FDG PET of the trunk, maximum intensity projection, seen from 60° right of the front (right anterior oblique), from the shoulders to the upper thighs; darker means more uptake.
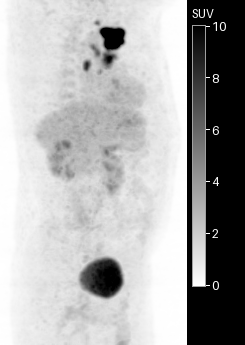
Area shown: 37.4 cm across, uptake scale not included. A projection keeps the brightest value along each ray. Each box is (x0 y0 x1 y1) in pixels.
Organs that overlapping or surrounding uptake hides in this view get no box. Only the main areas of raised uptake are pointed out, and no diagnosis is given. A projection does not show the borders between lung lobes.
From top to bottom:
- Liver: (33 95 150 183); around SUV 2.8 as projected
- Right kidney: (45 131 86 186); SUV up to 5.9 here
- Left kidney: (95 137 126 200); SUV up to 5.8 here
Increased uptake in the chest, left of the midline covers (98 25 126 70) (peak above the display maximum of SUV 10). There is a focus of increased uptake in the chest, near the midline (SUV up to 8.6 here), at (81 59 92 72). A focus of increased uptake lies in the chest, near the midline, at (87 43 101 59); SUV up to 6.4 here. Focal uptake in the lower neck or upper chest, near the midline, at (93 19 101 26): SUV up to 5.9 here. A focus of increased uptake lies in the chest, left of the midline, at (96 68 102 75); SUV up to 4.8 here.
Further areas of uptake project over the abdomen or pelvis at (78 257 124 299); peak above the display maximum of SUV 10.